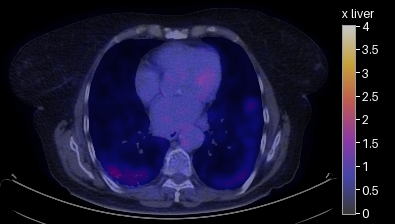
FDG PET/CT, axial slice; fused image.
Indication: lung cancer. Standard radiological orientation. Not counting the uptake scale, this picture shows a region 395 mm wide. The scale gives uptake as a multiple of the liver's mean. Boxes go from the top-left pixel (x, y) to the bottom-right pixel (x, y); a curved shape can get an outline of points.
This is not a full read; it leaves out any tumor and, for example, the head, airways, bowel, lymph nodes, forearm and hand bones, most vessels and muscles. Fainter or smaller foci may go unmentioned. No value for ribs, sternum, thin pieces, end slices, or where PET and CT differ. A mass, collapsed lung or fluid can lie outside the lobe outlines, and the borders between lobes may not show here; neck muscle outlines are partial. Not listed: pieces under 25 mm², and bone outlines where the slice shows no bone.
The slice passes through the chest.
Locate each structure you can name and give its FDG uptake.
On this slice:
Left lower lobe: (208, 111) to (259, 181) and (194, 144) to (210, 179)
Right lower lobe: (94, 117) to (168, 173) and (121, 179) to (126, 183) and (129, 178) to (134, 184); mean uptake 0.5 times the liver's
Right middle lobe: (89, 40) to (161, 144); mean uptake 0.3 times the liver's
Left upper lobe: (203, 37) to (262, 122); mean uptake 0.3 times the liver's
Myocardium: (179, 52) to (222, 100)
Left atrium: (151, 91) to (200, 129); mean uptake 0.8 times the liver's
Right atrium: (133, 64) to (158, 103); mean uptake 0.8 times the liver's
Left ventricle: (177, 61) to (211, 97)
Right ventricle: (153, 44) to (200, 72); mean uptake 0.8 times the liver's
Aorta: (180, 125) to (203, 149) and (161, 81) to (171, 92); mean uptake 0.9 times the liver's
Left deep back muscles: (181, 190) to (211, 202)
Right deep back muscles: (145, 188) to (173, 201); mean uptake 0.5 times the liver's
Left scapula: (268, 133) to (279, 159)
Right scapula: (70, 138) to (92, 177)
Sternum: (165, 29) to (187, 37)
Vertebrae (parts of two levels): (165, 149) to (191, 175) and (163, 180) to (192, 190) and (175, 192) to (178, 201); mean uptake 0.7 times the liver's
Right ribs: (85, 85) to (88, 101) and (84, 117) to (88, 132) and (88, 143) to (95, 161) and (103, 176) to (121, 192)
Left ribs: (258, 78) to (262, 92) and (263, 109) to (268, 123) and (260, 135) to (265, 152) and (239, 173) to (254, 193)
Focal uptake in the chest, right of the midline, next to the right lower lobe, at (111, 169) to (119, 175): peak uptake 1.6 times the liver's mean.